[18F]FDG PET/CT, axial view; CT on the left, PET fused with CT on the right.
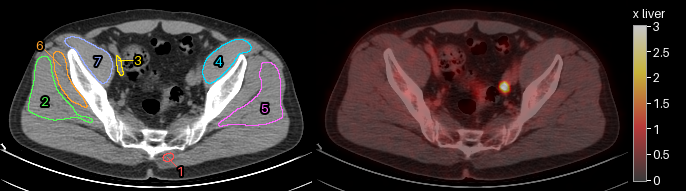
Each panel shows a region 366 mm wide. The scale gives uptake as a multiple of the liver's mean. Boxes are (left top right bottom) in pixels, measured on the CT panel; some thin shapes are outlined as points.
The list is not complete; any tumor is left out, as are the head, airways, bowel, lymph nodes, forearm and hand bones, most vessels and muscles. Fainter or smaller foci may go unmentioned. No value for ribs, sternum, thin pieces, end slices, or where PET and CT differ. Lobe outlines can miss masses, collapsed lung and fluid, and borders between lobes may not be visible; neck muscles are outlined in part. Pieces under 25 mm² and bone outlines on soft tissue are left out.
Pelvic level.
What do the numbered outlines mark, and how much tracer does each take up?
1: left deep back muscles
2: right gluteus medius, mean uptake 0.3 times the liver's
3: right iliac vein
4: left iliopsoas, mean uptake 0.3 times the liver's
5: left gluteus medius, mean uptake 0.3 times the liver's
6: right gluteus minimus, mean uptake 0.4 times the liver's
7: right iliopsoas, mean uptake 0.4 times the liver's
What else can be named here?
Left external iliac artery: (196 61 200 83)
Right external iliac artery: (109 45 116 54)
Left external iliac vein: (186 71 196 85)
Right deep back muscles: (131 149 145 157)
Left gluteus maximus: (184 118 285 163); mean uptake 0.2 times the liver's
Right gluteus maximus: (25 112 124 162); mean uptake 0.2 times the liver's
Left gluteus minimus: outline 255,60 260,62 260,67 253,93 238,107 229,109 229,104 245,83 249,64; mean uptake 0.3 times the liver's
Left ilium: outline 240,56 245,58 246,66 238,91 205,125 200,137 190,144 189,129 204,115 209,90 234,67; mean uptake 0.4 times the liver's
Right ilium: outline 70,49 75,51 81,64 104,90 117,122 116,135 110,137 107,134 104,124 75,86 67,55; mean uptake 0.5 times the liver's
Sacrum: (119 121 188 158); mean uptake 0.4 times the liver's
Further areas of uptake in the abdomen or pelvis: (184 82 192 91); peak above 3 times the liver's mean, the top of the scale.